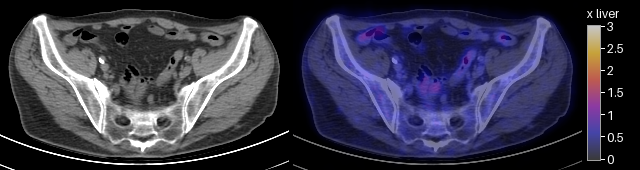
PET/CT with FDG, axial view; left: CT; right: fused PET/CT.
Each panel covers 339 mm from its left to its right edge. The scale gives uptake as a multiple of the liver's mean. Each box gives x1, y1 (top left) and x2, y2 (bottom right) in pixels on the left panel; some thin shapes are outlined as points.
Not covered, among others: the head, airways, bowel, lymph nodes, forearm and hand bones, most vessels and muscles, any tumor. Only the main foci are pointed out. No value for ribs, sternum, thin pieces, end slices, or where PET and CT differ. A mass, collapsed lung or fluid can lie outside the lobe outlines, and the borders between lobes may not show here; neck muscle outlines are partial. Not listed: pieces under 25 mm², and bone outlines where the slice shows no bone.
Pelvis.
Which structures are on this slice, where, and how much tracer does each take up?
| Structure | Location | Uptake |
|---|---|---|
| left iliac artery | x1=184 y1=56 x2=189 y2=61 | - |
| right iliac artery | x1=99 y1=57 x2=104 y2=62 | - |
| left iliac vein | x1=180 y1=66 x2=190 y2=76 | - |
| right iliac vein | x1=101 y1=63 x2=108 y2=71 | - |
| left deep back muscles | x1=158 y1=144 x2=164 y2=148 | - |
| right deep back muscles | x1=118 y1=142 x2=135 y2=149 | - |
| left gluteus maximus | outline 241,107 246,108 245,112 229,126 197,140 187,141 193,131 208,121 | mean uptake 0.3 times the liver's |
| right gluteus maximus | outline 44,100 63,114 94,129 108,147 93,143 60,124 | mean uptake 0.3 times the liver's |
| left gluteus medius | outline 263,47 271,55 271,67 260,88 249,98 206,116 206,109 223,92 257,70 | mean uptake 0.3 times the liver's |
| right gluteus medius | outline 19,53 23,53 42,75 67,92 78,103 80,112 65,112 40,95 22,75 17,65 | mean uptake 0.3 times the liver's |
| left gluteus minimus | outline 254,35 257,36 260,46 254,69 232,85 219,90 222,82 245,65 | - |
| right gluteus minimus | outline 33,33 41,58 68,87 35,66 29,49 29,39 | - |
| left iliopsoas | x1=190 y1=40 x2=236 y2=76 | mean uptake 0.3 times the liver's |
| right iliopsoas | x1=55 y1=42 x2=95 y2=75 | mean uptake 0.3 times the liver's |
| left ilium | outline 247,18 253,20 257,26 251,34 244,65 215,87 192,126 185,132 184,108 192,91 191,85 217,71 231,58 | mean uptake 0.5 times the liver's |
| right ilium | outline 39,16 44,16 48,32 62,61 80,75 95,81 94,88 102,105 99,129 93,125 70,83 45,63 39,34 32,23 | mean uptake 0.6 times the liver's |
| sacrum | x1=97 y1=84 x2=191 y2=150 | mean uptake 0.5 times the liver's |